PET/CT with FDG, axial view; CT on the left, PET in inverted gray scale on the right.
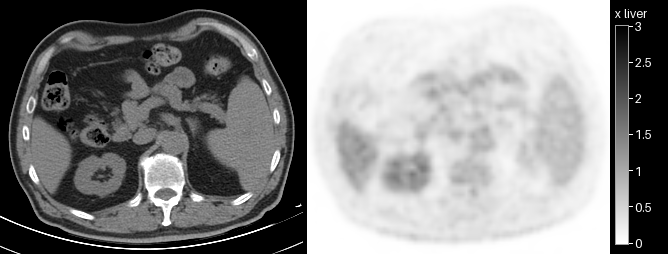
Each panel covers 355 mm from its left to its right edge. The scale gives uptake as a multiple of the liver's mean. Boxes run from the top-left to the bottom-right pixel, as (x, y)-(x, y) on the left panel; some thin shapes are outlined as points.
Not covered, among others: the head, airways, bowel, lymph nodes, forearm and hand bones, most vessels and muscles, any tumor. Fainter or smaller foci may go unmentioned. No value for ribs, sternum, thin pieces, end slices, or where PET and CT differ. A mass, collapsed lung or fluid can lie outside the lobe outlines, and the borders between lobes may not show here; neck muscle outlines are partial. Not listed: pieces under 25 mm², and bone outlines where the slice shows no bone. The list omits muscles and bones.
The slice passes through the abdomen.
[{"structure": "left adrenal", "location": "(186, 117)-(196, 135)"}, {"structure": "right kidney", "location": "(74, 153)-(126, 195)", "uptake": "about 1.2 x liver"}, {"structure": "liver", "location": "(31, 117)-(71, 192)", "uptake": "here 1.1 times the whole liver's mean"}, {"structure": "pancreas", "location": "(159, 88)-(206, 111) and (119, 99)-(144, 130)", "uptake": "about 0.6 x liver"}, {"structure": "spleen", "location": "(206, 79)-(273, 189)", "uptake": "about 0.7 x liver"}, {"structure": "aorta", "location": "(160, 131)-(187, 153)", "uptake": "about 0.8 x liver"}, {"structure": "IVC", "location": "(133, 127)-(154, 143)", "uptake": "about 0.8 x liver"}, {"structure": "portal or splenic vein", "location": "(139, 97)-(162, 119) and (201, 103)-(222, 119)"}]